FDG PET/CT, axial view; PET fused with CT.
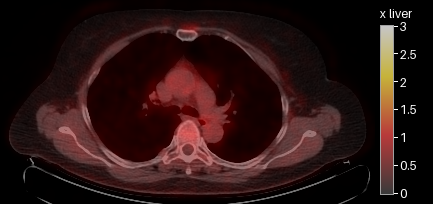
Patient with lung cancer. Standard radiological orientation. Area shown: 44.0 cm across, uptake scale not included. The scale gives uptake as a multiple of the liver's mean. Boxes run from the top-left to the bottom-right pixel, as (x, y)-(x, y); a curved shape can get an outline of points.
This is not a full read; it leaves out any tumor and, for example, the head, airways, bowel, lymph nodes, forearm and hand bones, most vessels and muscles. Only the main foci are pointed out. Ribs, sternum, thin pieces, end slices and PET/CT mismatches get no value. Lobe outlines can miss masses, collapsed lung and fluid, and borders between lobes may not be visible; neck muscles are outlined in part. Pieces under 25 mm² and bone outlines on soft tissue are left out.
Chest.
The lower lobe of the left lung is at (208, 136)-(268, 162), about 0.2 x liver. Lower lobe of the right lung, (101, 117)-(179, 160), about 0.3 x liver. Upper lobe of the left lung (183, 37)-(281, 142): about 0.2 x liver. Upper lobe of the right lung (89, 35)-(181, 137): about 0.2 x liver. Aorta (167, 69)-(195, 95) and (203, 122)-(223, 142): about 0.8 x liver. The pulmonary artery is at (197, 85)-(221, 120). The left paraspinal muscles are at (191, 161)-(215, 174). Right paraspinal muscles: (160, 160)-(184, 173). Left scapula: (261, 131)-(315, 168). The right scapula is at (59, 127)-(110, 165). Sternum: (176, 29)-(196, 40). The vertebrae (parts of two levels) are at (163, 121)-(211, 164) and (186, 168)-(190, 173). Right ribs at (89, 70)-(97, 83) and (82, 106)-(90, 127) and outline (103, 149) (130, 163) (148, 162) (157, 156) (159, 160) (138, 167) (127, 167) (111, 159). The left ribs are at (239, 46)-(250, 56) and (282, 96)-(287, 113) and (277, 126)-(286, 142) and (218, 156)-(263, 168).